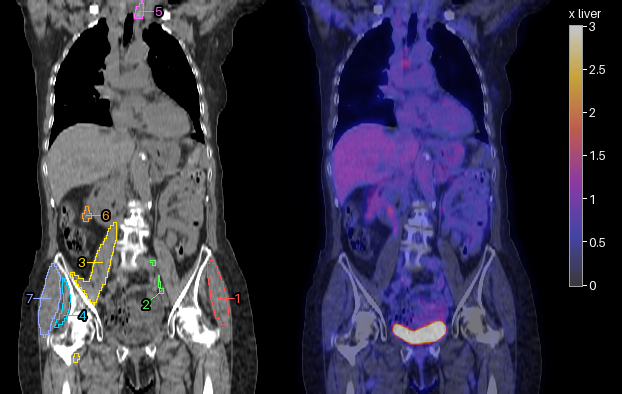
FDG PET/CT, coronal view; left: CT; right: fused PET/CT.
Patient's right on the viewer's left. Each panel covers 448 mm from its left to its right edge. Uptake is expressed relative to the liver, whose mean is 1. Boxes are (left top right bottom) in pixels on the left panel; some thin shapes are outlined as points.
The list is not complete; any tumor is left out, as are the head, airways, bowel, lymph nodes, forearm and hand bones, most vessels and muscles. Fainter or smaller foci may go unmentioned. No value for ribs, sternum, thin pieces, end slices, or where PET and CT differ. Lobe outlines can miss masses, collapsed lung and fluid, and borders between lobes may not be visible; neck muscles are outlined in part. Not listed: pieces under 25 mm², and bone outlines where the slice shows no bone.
The plane lies in the middle of the trunk.
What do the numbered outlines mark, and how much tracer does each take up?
1: left gluteus medius, mean uptake 0.2 times the liver's
2: left iliac artery
3: right iliopsoas, mean uptake 0.3 times the liver's
4: right gluteus minimus
5: left thyroid lobe
6: right kidney
7: right gluteus medius, mean uptake 0.3 times the liver's
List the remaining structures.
Urinary bladder: (113 325 159 343); peak above 3 times the liver's mean, the top of the scale
Liver: (48 122 135 202); mean uptake on this slice 1.0 times the whole liver's mean
Left lower lobe: (193 128 203 140)
Right lower lobe: outline 55,113 94,113 95,116 109,116 111,124 97,124 96,121 74,121 73,124 68,124 67,127 59,130 55,134 54,140 49,143 55,121; mean uptake 0.3 times the liver's
Right middle lobe: (55 91 108 115); mean uptake 0.3 times the liver's
Left upper lobe: (143 25 199 127); mean uptake 0.2 times the liver's
Right upper lobe: (55 19 109 96); mean uptake 0.2 times the liver's
Pancreas: (161 169 179 174) and (108 181 115 196)
Stomach: (147 141 179 168); mean uptake 0.8 times the liver's
Right thyroid lobe: (119 0 125 21)
Myocardium: outline 156,100 172,100 173,103 184,109 190,125 184,137 155,137 154,133 149,133 146,130 144,122 147,122 155,131 162,131 163,134 178,134 185,127 183,116 177,112 176,108 173,108 172,105 167,105 166,102 156,102
Left atrium: (143 103 151 118) and (124 100 132 108)
Right atrium: (112 106 138 127); mean uptake 0.8 times the liver's
Left ventricle: (146 103 184 133); mean uptake 0.8 times the liver's
Aorta: (130 153 150 205) and (125 41 148 65); mean uptake 0.8 times the liver's
Right iliac artery: (109 278 118 284)
Left iliac vein: (136 253 152 271) and (162 294 168 305)
Right iliac vein: (112 253 118 271) and (102 294 108 302)
Inferior vena cava: (111 163 126 205) and (115 125 129 137)
Pulmonary artery: (117 66 149 90); mean uptake 0.8 times the liver's
Left gluteus minimus: (198 275 213 321); mean uptake 0.2 times the liver's
Left iliopsoas: (155 241 196 302) and (193 347 201 355); mean uptake 0.2 times the liver's
Left ilium and acetabulum: outline 202,247 207,247 210,250 210,255 198,278 196,302 201,315 186,315 185,318 176,318 172,337 169,337 166,334 169,316 180,294 183,293 188,281 196,271; mean uptake 0.2 times the liver's
Left pubic bone: (145 344 155 359)
Right ilium and acetabulum: outline 56,253 61,253 64,265 75,284 91,305 94,306 102,328 101,340 97,340 95,327 90,327 89,324 84,324 83,321 70,321 68,318 71,309 70,291 65,275 54,262; mean uptake 0.3 times the liver's
Right pubic bone: (117 347 128 362)
Left clavicle: (161 13 169 18)
Right clavicle: (90 6 96 15)
Left femur: (177 313 218 346) and (204 375 212 393); mean uptake 0.1 times the liver's
Right femur: (48 319 94 368) and (62 375 69 393); mean uptake 0.2 times the liver's
Vertebrae (parts of three levels): (133 210 139 212) and (127 216 143 224) and (123 228 147 246) and (121 250 140 265); mean uptake 0.5 times the liver's
Right ribs: (89 22 96 27) and (73 34 79 40) and (63 50 67 58) and (55 66 58 71) and (51 78 55 83) and (51 94 54 105) and (49 116 53 127) and (45 141 48 149) and (43 163 46 174)
Left ribs: (162 25 170 33) and (179 41 184 49) and (187 56 190 62) and (192 69 196 77) and (197 84 201 93) and (200 103 203 115) and (201 125 206 133) and (207 147 210 158) and (208 169 211 180)
There is a focus of increased uptake in the chest, near the midline (peak uptake 1.4 times the liver's mean), at (119 63 121 65).